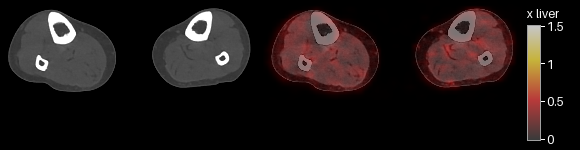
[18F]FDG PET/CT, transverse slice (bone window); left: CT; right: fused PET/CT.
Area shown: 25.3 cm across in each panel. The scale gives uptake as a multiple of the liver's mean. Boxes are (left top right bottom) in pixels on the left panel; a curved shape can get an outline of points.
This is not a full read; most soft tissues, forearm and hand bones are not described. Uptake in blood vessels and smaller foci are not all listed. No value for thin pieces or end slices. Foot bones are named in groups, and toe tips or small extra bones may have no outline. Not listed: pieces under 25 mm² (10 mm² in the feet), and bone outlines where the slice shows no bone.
Lower legs.
The left fibula is at (216 50 229 66). Right fibula: (35 55 47 71). Left tibia (185 10 213 41): about 0.1 x liver. The right tibia is at (47 12 75 44), about 0.1 x liver.